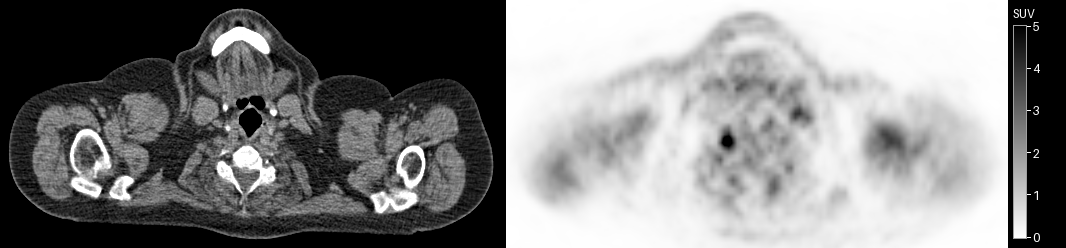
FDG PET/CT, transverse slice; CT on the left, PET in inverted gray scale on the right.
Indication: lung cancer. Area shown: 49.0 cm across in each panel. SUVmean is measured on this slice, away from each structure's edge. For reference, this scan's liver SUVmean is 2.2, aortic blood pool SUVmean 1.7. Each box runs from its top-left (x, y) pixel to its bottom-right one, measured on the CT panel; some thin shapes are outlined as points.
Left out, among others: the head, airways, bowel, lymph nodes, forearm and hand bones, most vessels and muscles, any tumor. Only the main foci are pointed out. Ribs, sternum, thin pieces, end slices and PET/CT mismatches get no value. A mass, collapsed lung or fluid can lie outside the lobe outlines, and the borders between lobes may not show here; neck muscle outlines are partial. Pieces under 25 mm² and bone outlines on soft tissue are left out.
Level of the middle cervical spine.
[{"structure": "left deep back muscles (part)", "location": "(253, 184) to (279, 211)", "uptake": "SUVmean about 1.4"}, {"structure": "right deep back muscles (part)", "location": "(202, 181) to (232, 205)", "uptake": "SUVmean about 1.5"}, {"structure": "left clavicle", "location": "(370, 193) to (389, 212)", "uptake": "SUVmean about 0.6"}, {"structure": "right clavicle", "location": "(110, 177) to (133, 198)", "uptake": "SUVmean about 0.6"}, {"structure": "left humerus", "location": "(396, 145) to (424, 193)", "uptake": "SUVmean about 1.4"}, {"structure": "right humerus", "location": "(70, 129) to (110, 181)", "uptake": "SUVmean about 1.6"}, {"structure": "left scapula", "location": "(388, 186) to (416, 210)", "uptake": "SUVmean about 0.7"}, {"structure": "right scapula", "location": "(71, 178) to (101, 197)", "uptake": "SUVmean about 0.7"}, {"structure": "cervical vertebrae (parts of two levels)", "location": "(233, 145) to (258, 165) and (220, 149) to (227, 154) and outline (259, 159) (263, 169) (273, 167) (273, 179) (269, 183) (258, 184) (245, 196) (217, 171) (217, 164) (222, 161) (231, 169) (245, 193) (260, 175) (258, 168) (250, 167)", "uptake": "SUVmean about 2.0"}]
Focal uptake at the level of the middle of the neck, right of the midline, in front of the spine, at (214, 129) to (229, 150): peak over SUV 5, where the scale ends. A focus of increased uptake lies at the level of the middle of the neck, far left of the midline, at (286, 107) to (302, 119); peak SUV 4.0 in this picture. A focus of increased uptake lies in the left arm or shoulder, at (373, 128) to (397, 150); peak SUV 3.8 in this picture. A focus of increased uptake lies at the level of the middle of the neck, over 4 cm in front of the spine, at (230, 82) to (240, 90); peak SUV 3.3 in this picture.